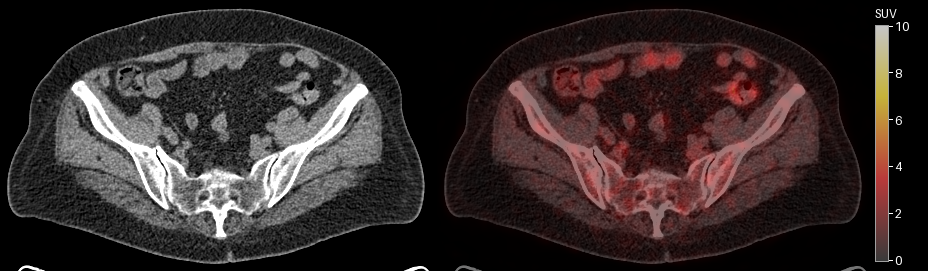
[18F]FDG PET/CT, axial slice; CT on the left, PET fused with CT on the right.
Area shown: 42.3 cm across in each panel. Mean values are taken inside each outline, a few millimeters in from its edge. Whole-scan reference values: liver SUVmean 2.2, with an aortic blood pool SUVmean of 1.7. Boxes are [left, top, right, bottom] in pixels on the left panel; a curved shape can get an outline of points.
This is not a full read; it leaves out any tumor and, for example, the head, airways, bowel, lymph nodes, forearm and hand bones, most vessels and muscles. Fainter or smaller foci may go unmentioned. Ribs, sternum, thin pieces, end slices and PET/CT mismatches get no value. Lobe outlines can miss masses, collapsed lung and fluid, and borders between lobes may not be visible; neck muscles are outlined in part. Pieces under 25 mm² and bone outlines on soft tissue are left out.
The slice passes through the pelvis.
Outlined structures:
Left iliac artery: [267, 122, 272, 130]
Right iliac artery: [162, 127, 170, 135]
Left iliac vein: [259, 135, 272, 146]
Right iliac vein: [167, 131, 178, 143]
Left paraspinal muscles: [227, 216, 247, 234]; mean SUV 0.9
Right paraspinal muscles: [187, 215, 213, 234]; mean SUV 1.0
Left gluteus maximus: outline 339,171 354,171 358,175 357,183 307,207 289,220 262,223 268,213 305,185; mean SUV 0.8
Right gluteus maximus: outline 79,171 92,171 127,185 158,205 177,224 161,226 137,217 77,183 74,175; mean SUV 0.7
Left gluteus medius: outline 367,105 377,111 380,125 377,155 366,163 336,166 299,181 302,168 321,151 343,139 355,127; mean SUV 0.9
Right gluteus medius: [56, 118, 138, 181]; mean SUV 0.8
Left gluteus minimus: outline 359,102 360,109 352,126 337,140 321,150 316,150 318,145 334,136 344,126 351,111
Right gluteus minimus: outline 74,101 81,102 90,123 118,147 88,134 77,117
Left iliopsoas muscle: [271, 87, 350, 144]; mean SUV 1.0
Right iliopsoas muscle: [101, 98, 160, 144]; mean SUV 0.9
Left iliac bone: outline 358,84 363,84 367,92 355,102 343,126 304,156 289,189 268,206 268,185 274,158 290,145 312,138 335,115; mean SUV 1.7
Right iliac bone: outline 79,81 83,81 98,99 104,114 122,135 153,148 156,156 158,151 160,153 157,158 164,170 167,207 161,206 148,194 127,148 94,126 87,105 74,94 73,85; mean SUV 1.7
Sacrum: [159, 153, 273, 234]; mean SUV 1.6